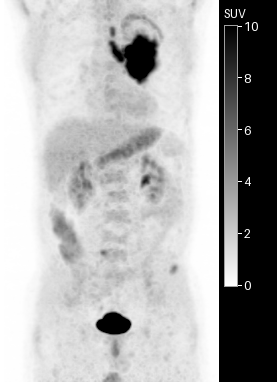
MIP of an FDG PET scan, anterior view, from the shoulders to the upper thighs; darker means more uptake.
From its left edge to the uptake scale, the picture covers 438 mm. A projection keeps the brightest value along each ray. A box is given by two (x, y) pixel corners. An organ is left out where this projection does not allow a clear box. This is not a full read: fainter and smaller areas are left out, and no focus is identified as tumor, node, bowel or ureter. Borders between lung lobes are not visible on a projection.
Visible uptake, head to foot:
Heart: (82, 77)-(161, 129); peak SUV 3.3 in this picture
Liver: (41, 117)-(172, 196); projected value about SUV 2.7
Left kidney: (135, 154)-(169, 208); peak SUV 8.9 in this picture
Right kidney: (62, 159)-(96, 213); peak SUV 6.4 in this picture
Urinary bladder: (94, 309)-(132, 339); peak over SUV 10, where the scale ends
An area of increased uptake lies in the chest, left of the midline, covering (106, 12)-(163, 85); peak over SUV 10, where the scale ends. There is a focus of increased uptake over the spine (peak SUV 6.0 in this picture), at (99, 249)-(107, 256). Focal uptake over the left hip bone, at (170, 264)-(176, 273): peak SUV 4.9 in this picture. Focal uptake in the region below the hip bones, near the midline, at (103, 372)-(116, 381): peak SUV 4.9 in this picture. A focus of increased uptake lies in the lower neck or upper chest, near the midline, at (105, 0)-(110, 14); peak SUV 3.6 in this picture.
Further increased uptake at (52, 216)-(76, 244), (61, 249)-(73, 261) and (111, 342)-(118, 357) (highest among them: peak SUV 5.4 in this picture) lies outside the named organs, though on this projection it may overlap them.